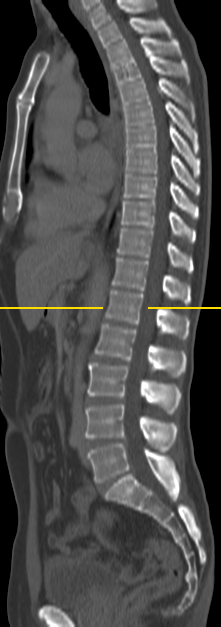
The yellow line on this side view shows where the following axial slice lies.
The line runs through the body of L1.
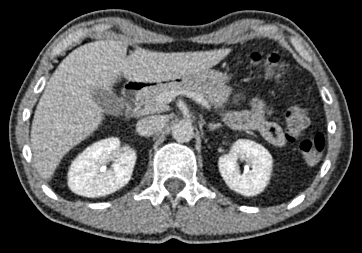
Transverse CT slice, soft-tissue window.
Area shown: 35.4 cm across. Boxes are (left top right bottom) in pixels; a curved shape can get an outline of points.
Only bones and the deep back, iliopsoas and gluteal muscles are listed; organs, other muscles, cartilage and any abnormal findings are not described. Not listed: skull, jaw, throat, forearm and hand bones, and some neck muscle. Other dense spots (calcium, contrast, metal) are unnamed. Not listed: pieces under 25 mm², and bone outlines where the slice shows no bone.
L1 vertebra: (135 144 214 205). The left 8th rib is at (321 87 331 103). The left 9th rib is at (329 121 334 132). Left 10th rib at (322 159 329 175). Left 11th rib: (289 195 303 208). Left 12th rib at (240 206 258 212). The right 8th rib is at (35 76 44 91). The right 9th rib is at (24 109 29 118). Right 10th rib at (22 145 30 160). Right 11th rib: (42 186 55 198). Right 12th rib: (88 202 109 208). Left deep back muscles: (179 201 258 232). Right deep back muscles: (88 202 169 229).